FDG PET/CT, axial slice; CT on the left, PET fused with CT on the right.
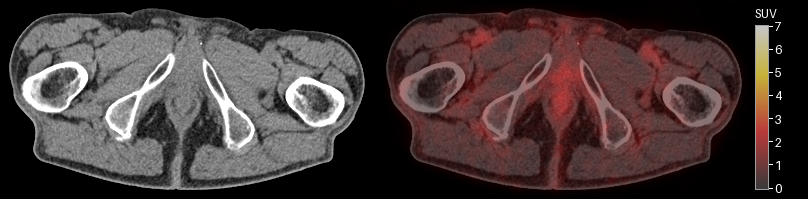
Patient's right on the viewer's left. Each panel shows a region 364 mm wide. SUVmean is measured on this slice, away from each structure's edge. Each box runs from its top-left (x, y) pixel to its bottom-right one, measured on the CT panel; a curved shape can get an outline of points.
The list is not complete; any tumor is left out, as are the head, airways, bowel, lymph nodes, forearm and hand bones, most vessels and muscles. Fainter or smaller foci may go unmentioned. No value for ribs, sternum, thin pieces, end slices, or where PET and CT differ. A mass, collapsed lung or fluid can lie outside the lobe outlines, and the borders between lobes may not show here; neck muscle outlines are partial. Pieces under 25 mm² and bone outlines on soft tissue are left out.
Pelvis.
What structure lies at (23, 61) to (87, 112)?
Right femur, SUVmean about 0.4.
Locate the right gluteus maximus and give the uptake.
At (41, 119) to (160, 173); SUVmean about 0.6.
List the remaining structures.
Left iliopsoas: (284, 64) to (302, 78)
Right inferior pubic (ischiopubic) ramus and ischium: outline (170, 53) (174, 56) (171, 69) (143, 94) (129, 136) (120, 140) (118, 133) (107, 123) (107, 110) (121, 97) (140, 90) (147, 77); SUVmean about 0.7
Left gluteus maximus: (193, 133) to (325, 178); SUVmean about 0.6
Right iliopsoas: (67, 44) to (91, 61); SUVmean about 0.8
Left femur: (285, 77) to (344, 126); SUVmean about 0.5
Left inferior pubic (ischiopubic) ramus and ischium: outline (203, 59) (211, 65) (231, 103) (248, 117) (254, 128) (249, 141) (239, 149) (227, 146) (224, 138) (226, 124) (204, 76); SUVmean about 0.7